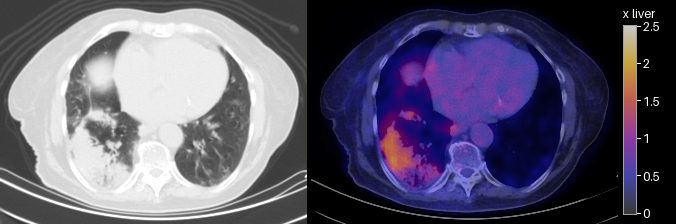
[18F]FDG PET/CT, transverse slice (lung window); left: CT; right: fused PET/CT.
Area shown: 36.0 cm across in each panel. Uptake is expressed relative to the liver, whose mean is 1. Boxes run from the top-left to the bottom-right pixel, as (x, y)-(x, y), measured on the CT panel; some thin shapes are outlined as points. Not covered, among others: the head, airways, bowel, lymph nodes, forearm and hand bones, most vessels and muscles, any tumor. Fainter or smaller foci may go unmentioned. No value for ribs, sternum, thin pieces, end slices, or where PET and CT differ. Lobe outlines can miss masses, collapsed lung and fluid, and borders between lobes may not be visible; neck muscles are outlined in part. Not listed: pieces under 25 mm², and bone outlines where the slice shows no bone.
Thoracic level.
On this slice:
Liver: (93, 65)-(106, 82)
Left lower lobe: (174, 100)-(250, 186); mean uptake 0.2 times the liver's
Left upper lobe: (220, 47)-(250, 99); mean uptake 0.2 times the liver's
Myocardium: outline (204, 50) (214, 51) (224, 59) (227, 66) (226, 85) (218, 101) (208, 111) (196, 117) (182, 117) (178, 113) (199, 108) (216, 91) (222, 76) (219, 60) (212, 55) (205, 55) (162, 86) (160, 79) (188, 56)
Left atrium: (141, 92)-(176, 120); mean uptake 0.7 times the liver's
Right atrium: (118, 53)-(153, 110); mean uptake 0.7 times the liver's
Left ventricle: (162, 56)-(221, 112); mean uptake 0.7 times the liver's
Right ventricle: (139, 38)-(204, 78); mean uptake 0.7 times the liver's
Aorta: (159, 123)-(182, 146); mean uptake 0.6 times the liver's
Inferior vena cava: (124, 104)-(133, 112)
Left deep back muscles: (161, 185)-(197, 199); mean uptake 0.3 times the liver's
Right deep back muscles: (121, 187)-(153, 200); mean uptake 0.5 times the liver's
Sternum: (152, 26)-(168, 36)
Vertebrae (parts of two levels): (136, 142)-(170, 190) and (149, 181)-(165, 195)
Right ribs: (87, 28)-(106, 46) and (68, 56)-(75, 69) and (61, 81)-(66, 95) and (62, 117)-(65, 134) and (69, 161)-(94, 191) and (117, 165)-(140, 191)
Left ribs: (227, 48)-(240, 63) and (245, 70)-(253, 82) and (251, 91)-(255, 105) and (248, 125)-(252, 141) and (171, 163)-(192, 186) and (212, 170)-(237, 191)
Focal uptake in the lower chest or upper abdomen, right of the midline, at (71, 132)-(98, 169): peak uptake 1.8 times the liver's mean.